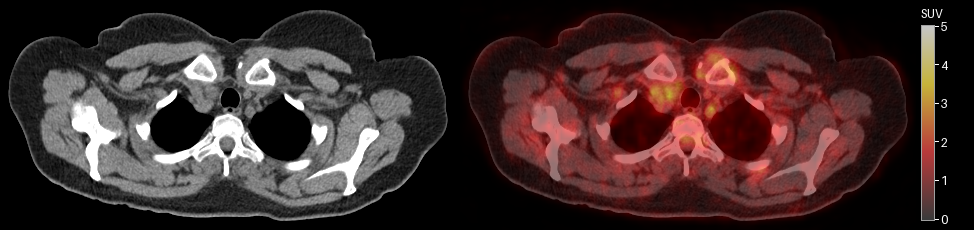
[18F]FDG PET/CT, axial view; left: CT; right: fused PET/CT.
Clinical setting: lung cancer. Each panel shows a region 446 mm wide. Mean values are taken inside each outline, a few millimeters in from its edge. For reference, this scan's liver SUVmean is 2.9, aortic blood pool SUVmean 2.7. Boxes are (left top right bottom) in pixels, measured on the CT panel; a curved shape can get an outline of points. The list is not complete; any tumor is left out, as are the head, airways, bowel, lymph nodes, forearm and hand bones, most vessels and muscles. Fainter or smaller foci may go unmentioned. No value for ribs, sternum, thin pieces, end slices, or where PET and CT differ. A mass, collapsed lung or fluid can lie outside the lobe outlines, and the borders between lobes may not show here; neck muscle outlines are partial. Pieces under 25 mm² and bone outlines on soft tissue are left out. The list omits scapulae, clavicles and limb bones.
The slice passes through the thoracic inlet.
Left upper lobe, (251 102 308 159), SUVmean 0.8, well below the liver. Right upper lobe, (152 100 211 150), SUVmean 0.7, well below the liver. Left deep back muscles, (231 159 262 181), SUVmean 0.9. Right deep back muscles (192 156 221 178): SUVmean 1.0. The vertebrae (parts of two levels) are at (212 114 244 135) and (194 137 222 159) and (232 137 259 161) and (223 159 228 175). The right ribs are at (157 91 176 109) and (137 123 148 139) and outline 210,133 210,141 185,158 173,162 160,161 157,158 157,156 188,150. The left ribs are at (285 94 302 110) and (312 125 325 144) and (243 133 263 157) and (286 160 308 169).